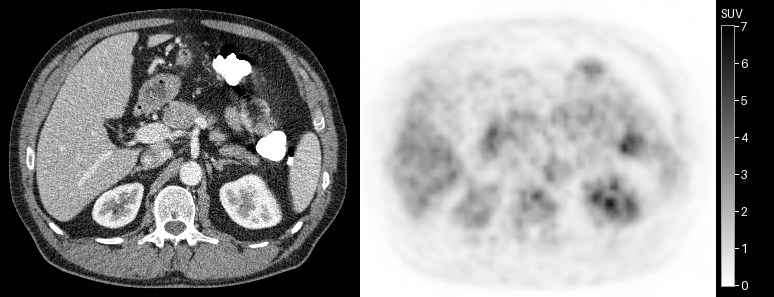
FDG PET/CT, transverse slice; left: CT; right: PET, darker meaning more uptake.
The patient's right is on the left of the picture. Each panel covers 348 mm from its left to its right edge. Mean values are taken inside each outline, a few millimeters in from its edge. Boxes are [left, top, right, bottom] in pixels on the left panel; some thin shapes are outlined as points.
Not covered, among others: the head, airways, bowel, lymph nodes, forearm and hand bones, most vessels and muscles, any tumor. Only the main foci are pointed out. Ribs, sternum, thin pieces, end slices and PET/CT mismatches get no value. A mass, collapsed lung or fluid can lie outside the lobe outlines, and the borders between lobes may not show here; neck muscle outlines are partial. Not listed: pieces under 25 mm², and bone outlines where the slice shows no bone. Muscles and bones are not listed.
Abdominal level.
Outlined structures:
- Left adrenal gland: [212, 159, 235, 170]
- Right adrenal gland: [132, 167, 149, 175]
- Left kidney: [219, 176, 280, 229]; SUVmean 3.4
- Right kidney: [93, 182, 143, 227]; SUVmean 2.4
- Liver: [36, 31, 141, 221] and [147, 33, 171, 47] and [149, 140, 168, 147]; SUVmean 1.8
- Pancreas: outline 181,99 195,103 199,110 203,108 214,114 217,117 214,126 228,134 224,142 240,145 254,154 258,157 257,164 252,166 234,156 219,153 219,147 210,139 209,123 203,116 198,116 189,126 167,126 165,108 173,100; SUVmean 1.6
- Spleen: [289, 131, 320, 212]; SUVmean 1.5
- Stomach: [139, 43, 197, 107]; SUVmean 1.1
- Aorta: [179, 162, 201, 186]; SUVmean 2.7
- Inferior vena cava: [141, 148, 171, 167]; SUVmean 1.6
- Portal and splenic vein: [133, 123, 168, 142] and [195, 117, 208, 129]; SUVmean 2.7
On PET there is increased uptake at [232, 191, 257, 214], [250, 183, 257, 189] and [265, 198, 273, 212], in or next to the left kidney (highest among them: peak SUV 6.4 in this picture).
There is also increased uptake at [260, 135, 276, 152] (peak SUV 5.7 in this picture), outside the named organs. Uptake is also increased at [130, 130, 135, 138] (peak SUV 4.6 in this picture).